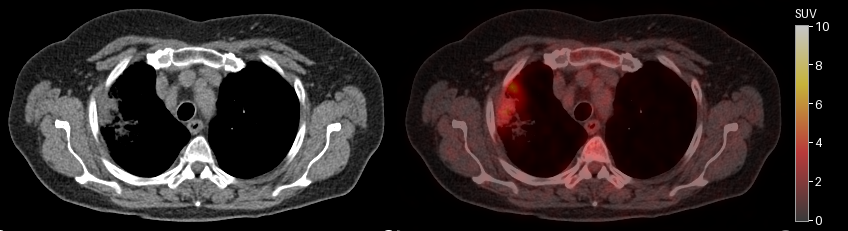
[18F]FDG PET/CT, axial slice; left: CT; right: fused PET/CT.
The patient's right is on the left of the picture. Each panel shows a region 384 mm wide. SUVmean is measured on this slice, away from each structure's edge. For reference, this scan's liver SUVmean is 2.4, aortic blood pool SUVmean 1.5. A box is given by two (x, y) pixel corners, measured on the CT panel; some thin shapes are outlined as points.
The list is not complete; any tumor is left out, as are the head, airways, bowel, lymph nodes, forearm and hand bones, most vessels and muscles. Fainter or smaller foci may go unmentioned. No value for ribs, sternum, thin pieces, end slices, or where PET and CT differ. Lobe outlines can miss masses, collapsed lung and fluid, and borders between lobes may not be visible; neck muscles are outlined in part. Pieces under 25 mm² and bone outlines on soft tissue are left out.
The slice passes through the chest.
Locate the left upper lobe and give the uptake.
At (209, 64)-(298, 174); SUVmean 0.4, well below the liver.
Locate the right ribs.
At (147, 49)-(169, 68) and (105, 61)-(128, 86) and (90, 101)-(97, 140) and outline (182, 158) (182, 168) (167, 183) (145, 185) (119, 179) (104, 162) (133, 177) (154, 178) (177, 167).
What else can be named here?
Sternum: (169, 47)-(226, 66)
Left scapula: outline (333, 123) (338, 123) (340, 128) (329, 135) (326, 149) (309, 167) (306, 175) (309, 183) (288, 186) (275, 194) (274, 191) (278, 187) (293, 183) (305, 172) (309, 163) (324, 148) (327, 127)
Right upper lobe: (115, 64)-(188, 176); SUVmean 0.5, well below the liver
Right scapula: outline (57, 120) (68, 123) (70, 147) (86, 169) (98, 179) (115, 182) (118, 189) (97, 181) (79, 182) (75, 179) (83, 173) (83, 168) (68, 148) (65, 130) (55, 125)
Left ribs: (224, 54)-(245, 71) and (262, 56)-(283, 75) and (295, 80)-(303, 102) and (289, 126)-(303, 162) and (210, 160)-(234, 184)
Vertebrae (parts of two levels): (184, 136)-(211, 162) and (169, 166)-(194, 186) and (201, 167)-(225, 188); SUVmean 3.1
Right deep back muscles: (162, 181)-(192, 202); SUVmean 0.8
Left deep back muscles: (201, 181)-(229, 202); SUVmean 1.1
Left lower lobe: (222, 166)-(254, 177)
Focal uptake in the chest, right of the midline, next to the right upper lobe and a right rib, at (109, 80)-(122, 97): peak SUV 5.3 in this picture. A focus of increased uptake lies in the chest, right of the midline, at (102, 99)-(119, 118); peak SUV 4.4 in this picture.